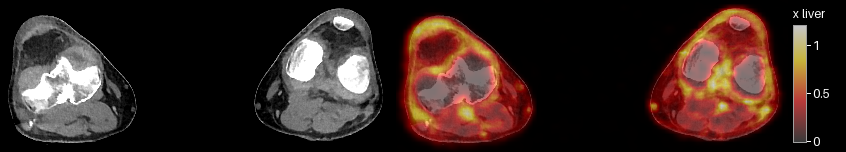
PET/CT with FDG, axial slice; CT on the left, PET fused with CT on the right.
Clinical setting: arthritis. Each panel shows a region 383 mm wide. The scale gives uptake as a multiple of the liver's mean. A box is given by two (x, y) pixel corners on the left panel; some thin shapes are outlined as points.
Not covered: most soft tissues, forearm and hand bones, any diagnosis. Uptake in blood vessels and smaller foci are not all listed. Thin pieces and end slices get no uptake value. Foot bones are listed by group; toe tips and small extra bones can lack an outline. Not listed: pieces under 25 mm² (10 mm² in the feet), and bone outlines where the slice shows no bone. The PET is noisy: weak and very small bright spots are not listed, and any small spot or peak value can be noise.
At or near the knees.
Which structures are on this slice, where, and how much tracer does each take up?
The left femur is at (289, 40)-(323, 82) and (338, 54)-(369, 94), about 0.1 x liver. The right fibula is at (26, 117)-(37, 128). Left kneecap: (335, 15)-(352, 28). Right tibia, (20, 51)-(100, 111), about 0.1 x liver.